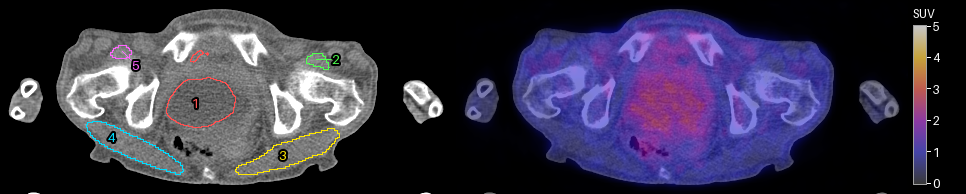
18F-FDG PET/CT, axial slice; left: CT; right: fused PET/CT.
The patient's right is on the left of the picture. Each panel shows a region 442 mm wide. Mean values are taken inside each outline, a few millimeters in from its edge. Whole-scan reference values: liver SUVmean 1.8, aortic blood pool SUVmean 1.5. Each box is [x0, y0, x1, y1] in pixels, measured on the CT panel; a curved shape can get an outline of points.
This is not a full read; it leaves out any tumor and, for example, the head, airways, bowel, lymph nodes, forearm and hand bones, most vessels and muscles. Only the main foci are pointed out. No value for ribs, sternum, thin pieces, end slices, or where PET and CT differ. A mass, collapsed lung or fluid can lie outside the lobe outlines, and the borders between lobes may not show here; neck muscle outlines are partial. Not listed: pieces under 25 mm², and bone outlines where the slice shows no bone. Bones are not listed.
Pelvic level.
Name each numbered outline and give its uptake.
1: urinary bladder, peak SUV 2.6 in this picture
2: left iliopsoas, SUVmean 0.8
3: left gluteus maximus, SUVmean 0.8
4: right gluteus maximus, SUVmean 0.7
5: right iliopsoas
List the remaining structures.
Left femoral artery: [298, 47, 302, 52]
Right femoral artery: [135, 38, 141, 46]
Right femoral vein: [144, 39, 149, 44]